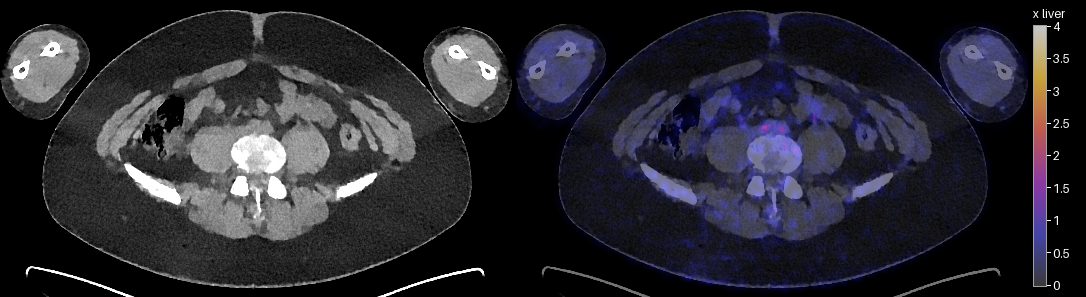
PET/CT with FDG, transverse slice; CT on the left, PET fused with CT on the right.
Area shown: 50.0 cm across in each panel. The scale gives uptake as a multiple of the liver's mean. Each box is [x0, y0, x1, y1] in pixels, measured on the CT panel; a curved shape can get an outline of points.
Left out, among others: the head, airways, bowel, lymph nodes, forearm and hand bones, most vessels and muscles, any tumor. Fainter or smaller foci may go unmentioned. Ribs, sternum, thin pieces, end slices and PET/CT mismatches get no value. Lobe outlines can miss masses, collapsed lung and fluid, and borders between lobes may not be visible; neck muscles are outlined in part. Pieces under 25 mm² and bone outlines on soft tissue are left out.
Level of the iliac crests.
Left common iliac artery at [261, 121, 273, 133]. Right common iliac artery: [248, 120, 260, 128]. The left deep back muscles are at [266, 192, 327, 237], mean uptake 0.2 times the liver's. Right deep back muscles [192, 192, 253, 236]: mean uptake 0.3 times the liver's. The left psoas is at [286, 129, 325, 171], mean uptake 0.2 times the liver's. The right psoas is at [192, 128, 233, 171], mean uptake 0.2 times the liver's. The left ilium is at outline 375,171 378,171 377,178 369,186 340,201 333,198 339,188, mean uptake 0.4 times the liver's. The right ilium is at outline 123,162 131,163 150,179 174,190 182,199 182,204 176,205 152,195 126,172, mean uptake 0.5 times the liver's. Vertebrae (parts of two levels) at [232, 134, 286, 170] and [230, 176, 244, 193] and [269, 176, 286, 198] and [236, 183, 248, 196] and [269, 185, 280, 198] and [256, 188, 260, 215].